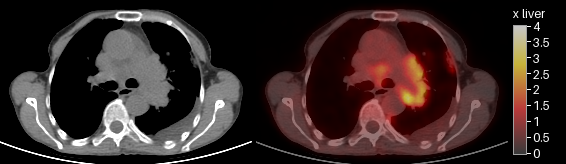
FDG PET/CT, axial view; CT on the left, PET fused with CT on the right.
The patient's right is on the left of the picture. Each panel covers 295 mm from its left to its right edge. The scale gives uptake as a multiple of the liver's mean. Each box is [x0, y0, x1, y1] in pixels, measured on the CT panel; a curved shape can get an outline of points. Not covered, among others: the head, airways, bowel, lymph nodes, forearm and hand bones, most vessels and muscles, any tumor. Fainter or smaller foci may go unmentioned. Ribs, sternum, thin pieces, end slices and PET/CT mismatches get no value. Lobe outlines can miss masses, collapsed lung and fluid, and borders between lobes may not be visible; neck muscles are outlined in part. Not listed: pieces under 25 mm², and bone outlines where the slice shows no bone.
Chest.
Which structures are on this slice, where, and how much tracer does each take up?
[{"structure": "lower lobe of the left lung", "location": "[135, 97, 193, 134]", "uptake": "about 0.4 x liver"}, {"structure": "lower lobe of the right lung", "location": "[54, 92, 116, 138]", "uptake": "about 0.3 x liver"}, {"structure": "upper lobe of the left lung", "location": "[143, 23, 199, 101]", "uptake": "about 0.4 x liver"}, {"structure": "upper lobe of the right lung", "location": "[51, 20, 121, 114]", "uptake": "about 0.3 x liver"}, {"structure": "aorta", "location": "[104, 30, 133, 57] and [126, 93, 148, 115]", "uptake": "about 0.8 x liver"}, {"structure": "pulmonary artery", "location": "[134, 59, 161, 96]", "uptake": "about 1.0 x liver"}, {"structure": "left paraspinal muscles", "location": "[121, 138, 143, 149]"}, {"structure": "right paraspinal muscles", "location": "[94, 139, 114, 152]"}, {"structure": "left scapula", "location": "[183, 100, 223, 149]"}, {"structure": "right scapula", "location": "[26, 98, 62, 148]"}, {"structure": "sternum", "location": "[115, 11, 141, 20]"}, {"structure": "vertebrae (parts of two levels)", "location": "outline 117,100 125,109 127,127 138,140 124,134 118,139 107,136 99,144 93,143 106,130 104,114 107,106 and [115, 139, 120, 144]", "uptake": "about 0.9 x liver"}, {"structure": "right ribs", "location": "[49, 68, 53, 83] and [46, 97, 49, 107] and [50, 115, 55, 124] and [73, 126, 102, 145] and [58, 130, 68, 139]"}, {"structure": "left ribs", "location": "[169, 22, 188, 41] and [200, 83, 203, 101] and [194, 111, 200, 126] and [128, 120, 156, 144] and [181, 130, 189, 140] and [164, 141, 177, 148]"}]
An area of increased uptake lies in the chest, left of the midline, next to the upper lobe of the left lung and the pulmonary artery, covering [142, 55, 171, 106]; up to 3.2 x liver. There is a focus of increased uptake in the chest, near the midline (up to 2.0 x liver), at [115, 63, 131, 85].